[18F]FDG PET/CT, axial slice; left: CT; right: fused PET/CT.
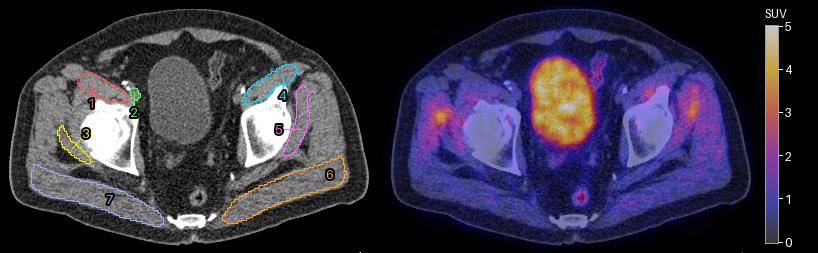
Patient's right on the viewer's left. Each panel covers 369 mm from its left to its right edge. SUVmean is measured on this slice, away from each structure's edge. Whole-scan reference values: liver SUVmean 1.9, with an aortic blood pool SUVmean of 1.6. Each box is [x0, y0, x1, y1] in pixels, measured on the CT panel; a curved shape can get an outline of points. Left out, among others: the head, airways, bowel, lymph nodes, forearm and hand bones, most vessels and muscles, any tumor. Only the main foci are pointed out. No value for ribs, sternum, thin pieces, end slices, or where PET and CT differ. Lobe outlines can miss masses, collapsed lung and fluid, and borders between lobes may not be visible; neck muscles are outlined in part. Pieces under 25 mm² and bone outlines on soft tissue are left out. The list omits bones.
The slice passes through the pelvis.
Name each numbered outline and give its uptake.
1: right iliopsoas, SUVmean 1.0
2: right external iliac or femoral vein
3: right gluteus minimus
4: left iliopsoas, SUVmean 1.3
5: left gluteus minimus, SUVmean 1.8
6: left gluteus maximus, SUVmean 1.0
7: right gluteus maximus, SUVmean 0.8
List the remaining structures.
Urinary bladder: [149, 57, 210, 143]; peak above SUV 5, the top of the scale
Left external iliac or femoral artery: [239, 85, 244, 92]
Right external iliac or femoral artery: [122, 81, 132, 89]
Left external iliac or femoral vein: [233, 90, 243, 103]
Left gluteus medius: [298, 88, 341, 164]; SUVmean 1.5
Right gluteus medius: [31, 105, 66, 169]; SUVmean 1.4